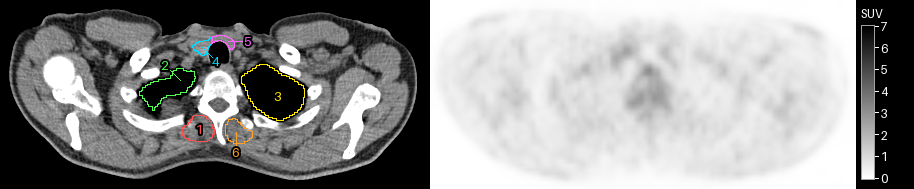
PET/CT with FDG, axial view; left: CT; right: PET, darker meaning more uptake.
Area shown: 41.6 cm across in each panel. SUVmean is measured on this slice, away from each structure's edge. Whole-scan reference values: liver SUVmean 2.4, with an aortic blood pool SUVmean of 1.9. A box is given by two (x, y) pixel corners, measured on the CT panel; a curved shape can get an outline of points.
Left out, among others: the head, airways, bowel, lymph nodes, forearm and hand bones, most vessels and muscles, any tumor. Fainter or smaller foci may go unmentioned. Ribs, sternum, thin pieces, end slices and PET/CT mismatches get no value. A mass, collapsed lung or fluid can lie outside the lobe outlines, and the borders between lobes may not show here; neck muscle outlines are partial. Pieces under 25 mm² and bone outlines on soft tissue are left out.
Lower neck and top of the chest.
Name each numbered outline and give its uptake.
1: right paraspinal muscles, mean SUV 0.8
2: upper lobe of the right lung
3: upper lobe of the left lung, mean SUV 0.6, well below the liver
4: right lobe of the thyroid
5: left lobe of the thyroid
6: left paraspinal muscles, mean SUV 0.8
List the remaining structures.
Left clavicle: (279, 43)-(298, 63); mean SUV 0.7
Right clavicle: (131, 47)-(150, 69); mean SUV 0.7
Right humerus: (44, 57)-(75, 88); mean SUV 0.7
Left scapula: outline (364, 84) (376, 88) (379, 98) (374, 106) (362, 112) (362, 130) (353, 155) (344, 158) (350, 130) (345, 125) (333, 127) (357, 88); mean SUV 1.2
Right scapula: (53, 75)-(99, 149); mean SUV 1.2
Vertebrae (parts of three levels): (205, 71)-(231, 83) and (198, 79)-(237, 143) and (242, 119)-(252, 127); mean SUV 2.3
Right ribs: (142, 68)-(158, 78) and (193, 87)-(201, 94) and (122, 88)-(135, 101) and (124, 111)-(183, 130)
Left ribs: (279, 67)-(298, 77) and (307, 87)-(320, 98) and (290, 107)-(317, 127) and (253, 114)-(280, 127)